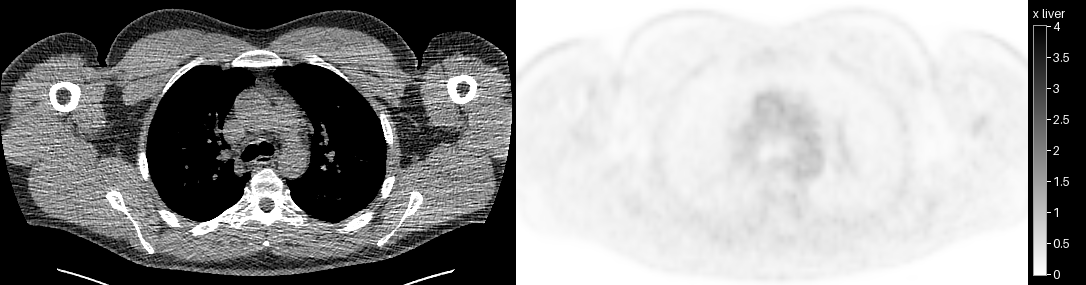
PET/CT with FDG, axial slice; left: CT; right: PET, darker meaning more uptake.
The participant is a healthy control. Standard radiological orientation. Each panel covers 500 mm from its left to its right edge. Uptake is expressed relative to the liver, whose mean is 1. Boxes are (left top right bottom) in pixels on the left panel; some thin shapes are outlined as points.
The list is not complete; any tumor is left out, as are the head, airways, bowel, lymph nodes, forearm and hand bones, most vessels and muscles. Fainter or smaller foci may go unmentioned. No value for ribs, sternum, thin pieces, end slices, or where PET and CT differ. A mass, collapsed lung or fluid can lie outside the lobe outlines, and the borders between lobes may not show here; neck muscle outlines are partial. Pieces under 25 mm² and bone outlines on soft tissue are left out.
Thoracic level.
[{"structure": "left lower lobe", "location": "(287 177 374 220)", "uptake": "mean uptake 0.2 times the liver's"}, {"structure": "right lower lobe", "location": "(175 189 241 219)"}, {"structure": "left upper lobe", "location": "(276 65 384 194)", "uptake": "mean uptake 0.2 times the liver's"}, {"structure": "right upper lobe", "location": "(149 68 252 210)", "uptake": "mean uptake 0.2 times the liver's"}, {"structure": "aorta", "location": "outline 249,91 264,95 271,103 279,125 303,140 307,164 300,176 287,176 279,167 282,143 275,134 256,130 239,118 236,102", "uptake": "mean uptake 0.8 times the liver's"}, {"structure": "pulmonary artery", "location": "(275 101 297 129)"}, {"structure": "left deep back muscles", "location": "(271 223 310 248)", "uptake": "mean uptake 0.4 times the liver's"}, {"structure": "right deep back muscles", "location": "(221 221 262 248)", "uptake": "mean uptake 0.4 times the liver's"}, {"structure": "left humerus", "location": "(447 75 476 103)", "uptake": "mean uptake 0.2 times the liver's"}, {"structure": "right humerus", "location": "(49 82 80 111)", "uptake": "mean uptake 0.2 times the liver's"}, {"structure": "left scapula", "location": "outline 413,191 417,191 422,200 416,210 397,227 and (378 229 395 245)", "uptake": "mean uptake 0.4 times the liver's"}, {"structure": "right scapula", "location": "outline 112,190 120,193 130,216 142,238 152,248 152,252 142,244 133,222 123,212 112,207 107,198 108,192", "uptake": "mean uptake 0.4 times the liver's"}, {"structure": "sternum", "location": "(233 50 281 67)"}, {"structure": "vertebrae (parts of two levels)", "location": "(252 169 280 185) and (231 187 302 226)", "uptake": "mean uptake 0.5 times the liver's"}, {"structure": "right ribs", "location": "(164 61 196 89) and (140 153 146 177) and outline 246,189 247,202 229,221 223,221 202,234 194,234 192,229 235,205 and (160 210 179 226)"}, {"structure": "left ribs", "location": "(318 60 345 77) and (380 113 391 142) and (383 176 393 197) and (285 191 299 209) and (340 213 371 232)"}]